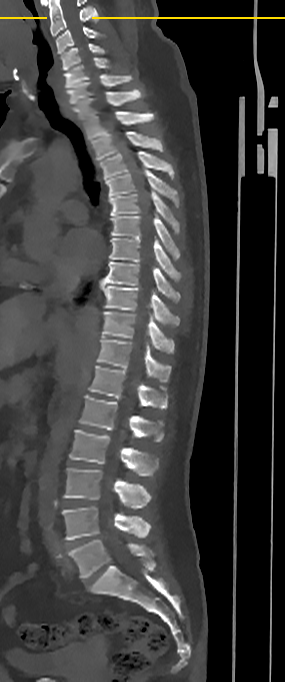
Sagittal CT along the spine; the yellow line, broken over the vertebra, marks the level of the next picture.
The line crosses the C2 vertebral body.
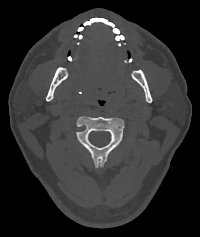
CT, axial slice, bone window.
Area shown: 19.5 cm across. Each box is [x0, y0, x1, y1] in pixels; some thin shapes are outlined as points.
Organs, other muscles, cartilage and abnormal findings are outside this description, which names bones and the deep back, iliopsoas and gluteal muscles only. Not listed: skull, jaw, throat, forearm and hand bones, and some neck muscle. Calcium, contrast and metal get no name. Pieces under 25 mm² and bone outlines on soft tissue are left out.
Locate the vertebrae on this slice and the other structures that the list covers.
| Structure | Location |
|---|---|
| C2 | [73, 117, 126, 167] |